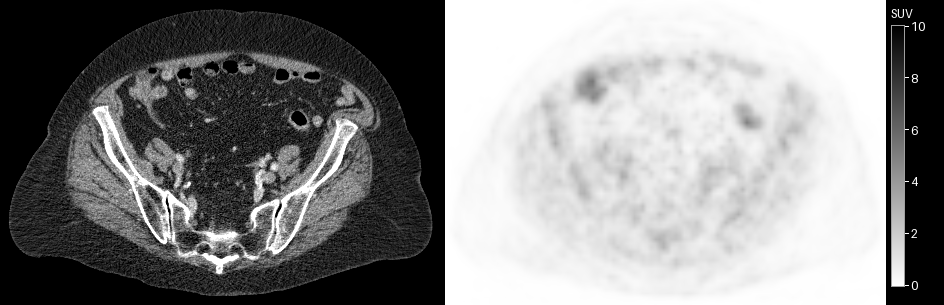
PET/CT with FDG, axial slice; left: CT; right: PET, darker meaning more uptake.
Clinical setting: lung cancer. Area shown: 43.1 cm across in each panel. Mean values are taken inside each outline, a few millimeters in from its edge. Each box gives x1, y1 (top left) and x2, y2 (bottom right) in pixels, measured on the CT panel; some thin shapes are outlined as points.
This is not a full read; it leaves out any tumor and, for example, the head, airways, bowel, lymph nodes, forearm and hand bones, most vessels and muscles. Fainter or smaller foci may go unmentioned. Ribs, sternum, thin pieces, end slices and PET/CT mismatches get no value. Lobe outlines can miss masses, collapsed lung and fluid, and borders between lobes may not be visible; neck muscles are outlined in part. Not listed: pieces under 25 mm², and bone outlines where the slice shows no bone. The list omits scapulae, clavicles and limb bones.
Pelvis.
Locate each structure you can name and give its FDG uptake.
Left iliac artery at x1=271 y1=162 x2=276 y2=169. Right iliac artery at x1=175 y1=155 x2=184 y2=161. Left iliac vein at x1=263 y1=172 x2=274 y2=183. The right iliac vein is at x1=172 y1=162 x2=182 y2=175. The right deep back muscles are at x1=188 y1=256 x2=211 y2=264. The left gluteus maximus is at outline 337,213 345,213 341,228 301,254 277,260 306,230, SUVmean 0.9. Right gluteus maximus, outline 75,192 93,196 133,219 167,250 168,257 146,251 130,238 86,215 72,201, SUVmean 1.1. The left gluteus medius is at outline 359,147 364,147 368,156 368,181 364,192 355,200 302,226 311,202 348,169, SUVmean 1.2. Right gluteus medius, x1=68 y1=138 x2=136 y2=211, SUVmean 1.2. The left gluteus minimus is at x1=325 y1=152 x2=348 y2=183. Right gluteus minimus, outline 91,124 96,125 99,130 105,151 121,170 125,181 120,180 95,152 89,135, SUVmean 1.0. The left iliopsoas is at outline 331,125 335,127 335,134 321,163 305,183 289,189 286,185 291,178 282,177 277,171 280,150 289,145 298,148 296,172 299,173, SUVmean 1.7. Right iliopsoas, x1=118 y1=128 x2=171 y2=181, SUVmean 1.7. Left hip bone, outline 337,119 353,122 355,134 345,144 335,171 311,193 293,237 274,254 269,247 274,241 275,218 282,208 280,201 316,172 336,134, SUVmean 1.9. The right hip bone is at outline 97,107 107,107 125,154 139,174 167,193 165,203 170,237 165,243 149,228 132,185 106,151 102,127 92,112, SUVmean 1.7. The sacrum is at outline 171,196 190,210 187,221 191,230 215,235 226,232 248,235 254,228 252,210 266,202 276,202 278,206 274,210 268,248 260,252 258,258 248,258 242,257 243,249 238,243 232,244 230,251 239,257 223,263 219,274 214,262 202,255 180,255 172,243 168,201, SUVmean 1.1.
There is increased uptake outside the named organs at x1=140 y1=77 x2=152 y2=98 (peak SUV 5.2 in this picture).